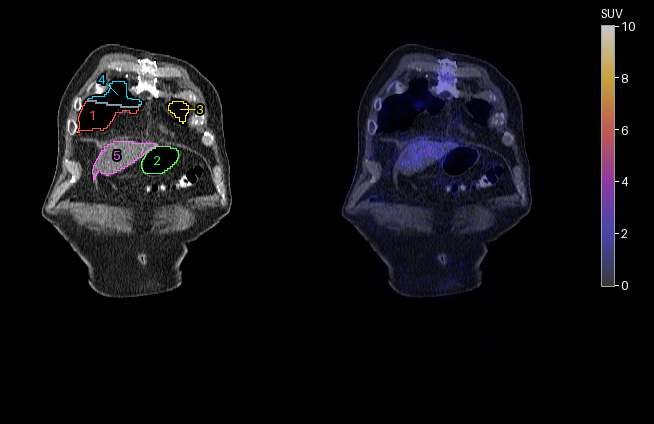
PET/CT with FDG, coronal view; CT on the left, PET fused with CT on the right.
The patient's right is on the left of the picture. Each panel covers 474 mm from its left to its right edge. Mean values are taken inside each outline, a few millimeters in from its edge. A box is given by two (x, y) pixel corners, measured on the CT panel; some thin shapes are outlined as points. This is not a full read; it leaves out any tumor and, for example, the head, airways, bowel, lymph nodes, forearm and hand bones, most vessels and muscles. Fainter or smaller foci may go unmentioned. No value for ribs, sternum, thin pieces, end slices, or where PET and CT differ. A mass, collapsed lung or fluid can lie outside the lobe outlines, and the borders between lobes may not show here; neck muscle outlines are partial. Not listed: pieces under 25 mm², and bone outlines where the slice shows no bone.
The plane lies in the front part of the trunk.
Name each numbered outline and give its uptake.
1: right middle lobe, SUVmean about 0.3
2: stomach, SUVmean about 0.4
3: left upper lobe
4: right upper lobe
5: liver, SUVmean about 1.7
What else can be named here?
Sternum: (136, 58)-(157, 97)
Right ribs: (87, 83)-(100, 93) and (74, 99)-(80, 110) and (68, 120)-(75, 132)